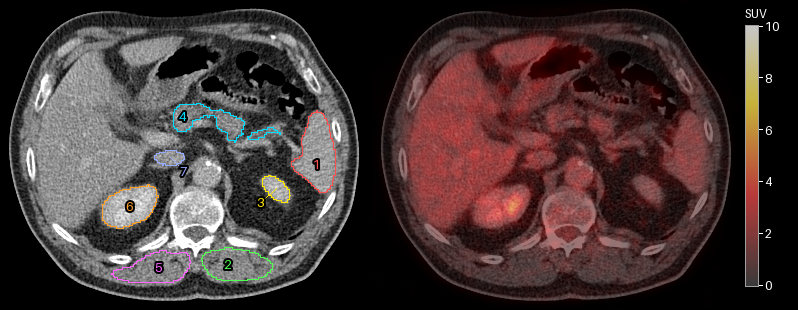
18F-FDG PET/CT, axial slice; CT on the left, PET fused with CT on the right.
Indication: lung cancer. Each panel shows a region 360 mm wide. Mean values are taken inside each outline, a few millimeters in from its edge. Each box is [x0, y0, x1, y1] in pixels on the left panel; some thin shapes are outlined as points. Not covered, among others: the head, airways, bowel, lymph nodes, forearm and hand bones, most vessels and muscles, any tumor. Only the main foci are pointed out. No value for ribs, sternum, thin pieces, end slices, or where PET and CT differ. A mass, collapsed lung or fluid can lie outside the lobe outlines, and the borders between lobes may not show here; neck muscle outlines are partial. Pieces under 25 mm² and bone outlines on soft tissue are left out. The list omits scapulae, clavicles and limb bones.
The slice passes through the abdomen.
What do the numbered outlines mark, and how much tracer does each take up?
1: spleen, SUVmean 1.8
2: left deep back muscles, SUVmean 0.7
3: left kidney
4: pancreas, SUVmean 1.8
5: right deep back muscles, SUVmean 0.7
6: right kidney, SUVmean 3.1
7: inferior vena cava, SUVmean 2.0
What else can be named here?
Left adrenal gland: [228, 146, 249, 162]
Right adrenal gland: [148, 163, 167, 169]
Gallbladder: [97, 106, 127, 131]
Liver: [36, 50, 149, 229] and [119, 36, 181, 66]; SUVmean 2.3
Stomach: [139, 44, 224, 109]; SUVmean 1.5
Aorta: [193, 163, 220, 186]; SUVmean 2.1
Portal and splenic vein: [142, 130, 172, 146] and [233, 138, 270, 148] and [193, 120, 210, 126]; SUVmean 1.9
Vertebra: [168, 192, 223, 254]; SUVmean 1.9
Right ribs: [34, 78, 47, 109] and [27, 150, 33, 179] and [54, 224, 78, 245] and [144, 234, 167, 248] and [110, 257, 130, 263]
Left ribs: [305, 69, 320, 91] and [333, 121, 340, 142] and [318, 193, 333, 219] and [227, 237, 253, 246] and [270, 244, 290, 254]
Increased uptake in or close to the right kidney lies at [136, 197, 147, 214]; peak SUV 5.1 in this picture.